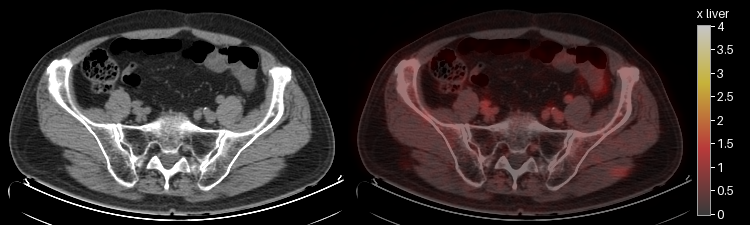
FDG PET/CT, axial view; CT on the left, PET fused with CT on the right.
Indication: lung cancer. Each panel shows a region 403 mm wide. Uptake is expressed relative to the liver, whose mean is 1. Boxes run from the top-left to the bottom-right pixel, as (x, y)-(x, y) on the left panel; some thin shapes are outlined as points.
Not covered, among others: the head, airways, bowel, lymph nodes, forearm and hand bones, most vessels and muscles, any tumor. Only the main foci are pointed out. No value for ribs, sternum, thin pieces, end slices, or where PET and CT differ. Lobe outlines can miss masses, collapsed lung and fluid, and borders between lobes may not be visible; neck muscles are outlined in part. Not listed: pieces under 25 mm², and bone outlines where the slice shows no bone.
The slice passes through the pelvis.
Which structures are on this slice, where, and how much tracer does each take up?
| Structure | Location | Uptake |
|---|---|---|
| left iliac artery | (215, 95)-(223, 102) | - |
| right iliac artery | (132, 101)-(140, 106) | - |
| left iliac vein | (203, 111)-(215, 122) | - |
| right iliac vein | (133, 106)-(143, 117) | - |
| left paraspinal muscles | (172, 176)-(195, 196) | about 0.3 x liver |
| right paraspinal muscles | (138, 171)-(161, 193) | about 0.4 x liver |
| left gluteus maximus | (216, 160)-(281, 195) | about 0.3 x liver |
| right gluteus maximus | (64, 152)-(114, 192) | about 0.3 x liver |
| left gluteus medius | outline (294, 93) (303, 98) (308, 111) (308, 133) (304, 142) (292, 151) (237, 165) (236, 162) (243, 152) (288, 122) | about 0.3 x liver |
| right gluteus medius | (37, 95)-(99, 157) | about 0.3 x liver |
| left iliopsoas muscle | (216, 80)-(273, 130) | about 0.3 x liver |
| right iliopsoas muscle | (83, 91)-(130, 122) | about 0.4 x liver |
| left iliac bone | outline (275, 67) (286, 67) (290, 70) (290, 78) (282, 93) (283, 109) (279, 119) (238, 154) (219, 182) (207, 190) (201, 189) (198, 182) (202, 169) (218, 152) (223, 132) (243, 133) (252, 130) (267, 116) (274, 97) (275, 83) (271, 70) | about 0.4 x liver |
| right iliac bone | outline (63, 59) (69, 60) (71, 64) (67, 87) (74, 107) (92, 122) (117, 125) (119, 144) (131, 158) (137, 178) (132, 186) (125, 186) (115, 179) (108, 169) (96, 138) (50, 93) (47, 70) (53, 61) | about 0.4 x liver |
| sacrum | (118, 117)-(222, 186) | about 0.2 x liver |